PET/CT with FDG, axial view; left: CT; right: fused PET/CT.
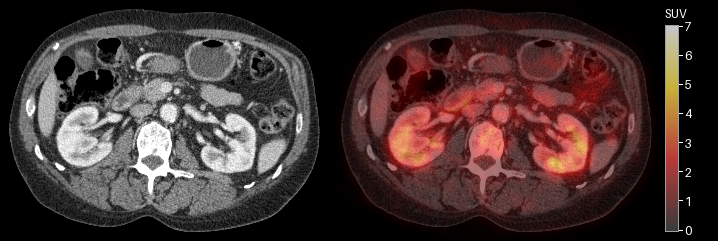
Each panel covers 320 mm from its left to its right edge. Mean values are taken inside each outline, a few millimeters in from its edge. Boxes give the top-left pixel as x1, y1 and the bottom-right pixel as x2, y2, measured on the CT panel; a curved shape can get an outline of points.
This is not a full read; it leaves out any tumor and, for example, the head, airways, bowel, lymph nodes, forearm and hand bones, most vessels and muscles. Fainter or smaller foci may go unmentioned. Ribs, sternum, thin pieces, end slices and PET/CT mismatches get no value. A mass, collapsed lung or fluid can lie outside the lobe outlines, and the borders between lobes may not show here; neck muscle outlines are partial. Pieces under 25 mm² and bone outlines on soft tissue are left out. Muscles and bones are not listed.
The slice passes through the abdomen.
On this slice:
- Gallbladder: x1=75 y1=50 x2=92 y2=69
- Left kidney: x1=201 y1=114 x2=255 y2=172; SUVmean about 3.1
- Right kidney: x1=56 y1=106 x2=112 y2=165; SUVmean about 2.9
- Liver: x1=37 y1=73 x2=56 y2=135
- Pancreas: x1=129 y1=77 x2=165 y2=101; SUVmean about 2.0
- Spleen: x1=258 y1=137 x2=286 y2=173
- Stomach: x1=186 y1=39 x2=235 y2=79 and x1=147 y1=56 x2=182 y2=72; SUVmean about 0.9
- Aorta: x1=159 y1=103 x2=177 y2=121; SUVmean about 2.1
- Inferior vena cava: x1=130 y1=103 x2=152 y2=116
Increased uptake in or close to the left kidney lies at x1=219 y1=160 x2=228 y2=166 and x1=245 y1=141 x2=252 y2=149; highest among them: peak SUV 4.6 in this picture.